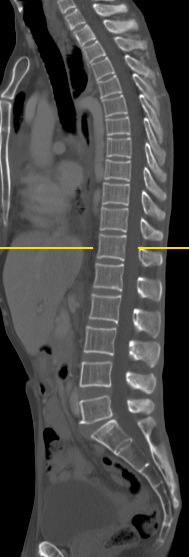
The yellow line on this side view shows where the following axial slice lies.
The slice is at T12.
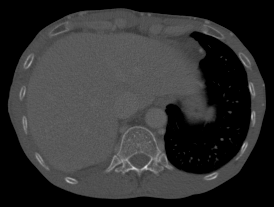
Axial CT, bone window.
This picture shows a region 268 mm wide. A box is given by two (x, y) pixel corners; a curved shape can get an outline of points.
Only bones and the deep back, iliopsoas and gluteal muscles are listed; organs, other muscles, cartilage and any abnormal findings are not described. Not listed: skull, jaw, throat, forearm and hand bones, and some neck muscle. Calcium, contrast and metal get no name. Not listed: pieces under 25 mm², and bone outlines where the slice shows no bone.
[{"structure": "T12", "location": "(115, 127)-(162, 173)"}, {"structure": "left rib 6", "location": "(203, 25)-(224, 38)"}, {"structure": "left rib 7", "location": "(239, 53)-(250, 67)"}, {"structure": "left rib 8", "location": "(249, 84)-(255, 96)"}, {"structure": "left rib 9", "location": "(251, 111)-(255, 126)"}, {"structure": "left rib 10", "location": "(236, 142)-(247, 160)"}, {"structure": "left rib 11", "location": "(203, 173)-(216, 180)"}, {"structure": "left rib 12", "location": "(159, 154)-(171, 167)"}, {"structure": "right rib 6", "location": "(49, 24)-(67, 35)"}, {"structure": "right rib 7", "location": "(23, 54)-(33, 69)"}, {"structure": "right rib 8", "location": "(20, 87)-(25, 99)"}, {"structure": "right rib 9", "location": "(23, 116)-(27, 133)"}, {"structure": "right rib 10", "location": "(35, 153)-(48, 169)"}, {"structure": "right rib 11", "location": "(66, 177)-(78, 183)"}, {"structure": "right rib 12", "location": "(106, 156)-(118, 170)"}, {"structure": "left paraspinal muscles", "location": "(143, 173)-(198, 195)"}, {"structure": "right paraspinal muscles", "location": "(85, 174)-(136, 193)"}]